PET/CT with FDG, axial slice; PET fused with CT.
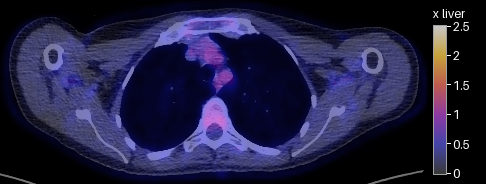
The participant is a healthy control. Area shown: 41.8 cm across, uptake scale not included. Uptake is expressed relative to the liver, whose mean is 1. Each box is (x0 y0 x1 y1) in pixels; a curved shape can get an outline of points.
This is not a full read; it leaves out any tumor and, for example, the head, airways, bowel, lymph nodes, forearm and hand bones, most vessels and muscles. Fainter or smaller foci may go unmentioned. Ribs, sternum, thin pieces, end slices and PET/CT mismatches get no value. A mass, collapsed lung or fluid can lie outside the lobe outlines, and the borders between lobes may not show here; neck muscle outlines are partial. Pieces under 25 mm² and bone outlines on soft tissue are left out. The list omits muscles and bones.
Chest.
Structures:
- Lower lobe of the left lung: (247 137 272 146)
- Upper lobe of the left lung: (214 35 309 144); about 0.2 x liver
- Upper lobe of the right lung: (121 45 214 150); about 0.2 x liver